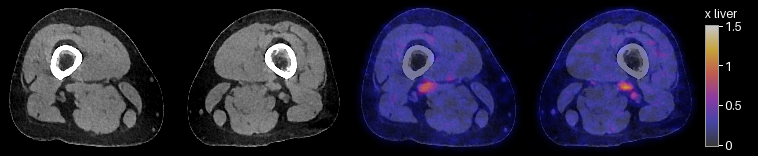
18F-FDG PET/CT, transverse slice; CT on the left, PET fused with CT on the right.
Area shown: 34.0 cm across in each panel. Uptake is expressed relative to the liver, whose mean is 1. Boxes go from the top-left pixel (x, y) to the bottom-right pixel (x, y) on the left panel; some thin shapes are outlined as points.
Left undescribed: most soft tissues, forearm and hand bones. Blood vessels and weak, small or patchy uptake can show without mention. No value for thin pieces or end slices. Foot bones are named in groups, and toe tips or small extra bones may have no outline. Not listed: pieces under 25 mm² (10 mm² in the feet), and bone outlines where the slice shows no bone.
Thighs.
Structures:
- Left femur: (265, 41) to (296, 77); about 0.1 x liver
- Right femur: (50, 44) to (81, 79); about 0.1 x liver